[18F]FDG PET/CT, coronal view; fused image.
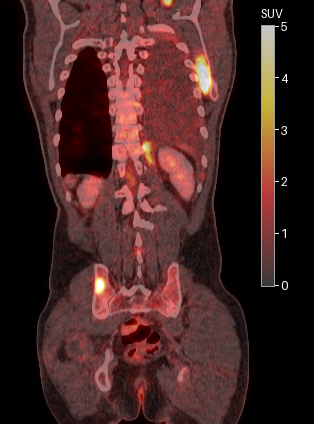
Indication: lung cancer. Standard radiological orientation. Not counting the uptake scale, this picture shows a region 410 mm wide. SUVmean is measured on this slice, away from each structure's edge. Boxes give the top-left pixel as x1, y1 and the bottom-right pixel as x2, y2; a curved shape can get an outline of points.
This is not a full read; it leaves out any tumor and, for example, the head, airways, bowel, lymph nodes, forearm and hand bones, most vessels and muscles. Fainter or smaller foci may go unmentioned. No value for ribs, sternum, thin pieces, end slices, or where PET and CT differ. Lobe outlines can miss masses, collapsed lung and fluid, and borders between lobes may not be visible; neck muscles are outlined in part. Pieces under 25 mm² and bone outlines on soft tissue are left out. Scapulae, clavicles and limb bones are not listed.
The plane lies in the back part of the trunk.
Structures:
- Left kidney: x1=158 y1=148 x2=193 y2=200; SUVmean about 1.5
- Right kidney: x1=76 y1=176 x2=101 y2=207; SUVmean about 1.4
- Liver: x1=65 y1=176 x2=75 y2=187
- Right lower lobe: x1=59 y1=56 x2=110 y2=175; SUVmean about 0.4
- Right upper lobe: x1=79 y1=49 x2=94 y2=55
- Left deep back muscles: x1=142 y1=212 x2=176 y2=284 and x1=125 y1=2 x2=144 y2=37; SUVmean about 0.6
- Right deep back muscles: x1=97 y1=210 x2=134 y2=284 and x1=101 y1=6 x2=120 y2=42; SUVmean about 0.6
- Left gluteus maximus: x1=160 y1=285 x2=237 y2=421; SUVmean about 0.5
- Right gluteus maximus: x1=44 y1=298 x2=95 y2=414; SUVmean about 0.5
- Left gluteus medius: x1=180 y1=266 x2=193 y2=288; SUVmean about 0.5
- Right gluteus medius: x1=69 y1=266 x2=93 y2=324; SUVmean about 0.5
- Left hip bone: x1=162 y1=263 x2=180 y2=316 and x1=178 y1=368 x2=185 y2=380; SUVmean about 1.4
- Right hip bone: x1=92 y1=265 x2=112 y2=318 and x1=95 y1=351 x2=111 y2=391; SUVmean about 1.2 away from the focus
- Sacrum: x1=109 y1=285 x2=169 y2=316; SUVmean about 1.3
- Vertebrae (parts of 17 levels): x1=120 y1=4 x2=125 y2=10 and x1=120 y1=15 x2=124 y2=22 and x1=140 y1=26 x2=143 y2=31 and x1=120 y1=30 x2=126 y2=38 and x1=115 y1=36 x2=142 y2=52 and x1=103 y1=38 x2=111 y2=46 and x1=107 y1=51 x2=120 y2=59 and x1=126 y1=51 x2=134 y2=59 and x1=113 y1=62 x2=118 y2=78 and x1=129 y1=64 x2=131 y2=76 and x1=125 y1=77 x2=134 y2=93 and x1=113 y1=81 x2=122 y2=93 and x1=113 y1=94 x2=135 y2=110 and x1=115 y1=109 x2=136 y2=125 and x1=113 y1=126 x2=138 y2=142 and x1=113 y1=143 x2=139 y2=160 and x1=134 y1=161 x2=140 y2=173 and x1=118 y1=163 x2=124 y2=175 and x1=137 y1=184 x2=150 y2=198 and x1=115 y1=186 x2=132 y2=211 and x1=144 y1=199 x2=153 y2=211 and x1=140 y1=203 x2=143 y2=209 and x1=121 y1=203 x2=126 y2=213 and x1=155 y1=204 x2=165 y2=209 and x1=133 y1=210 x2=148 y2=226 and x1=150 y1=223 x2=153 y2=228 and x1=135 y1=233 x2=140 y2=247 and x1=137 y1=251 x2=142 y2=262 and x1=137 y1=266 x2=140 y2=277; SUVmean about 1.7
- Right ribs: x1=73 y1=39 x2=102 y2=48 and x1=97 y1=51 x2=106 y2=59 and x1=65 y1=54 x2=75 y2=63 and x1=102 y1=64 x2=110 y2=72 and x1=60 y1=71 x2=68 y2=80 and x1=107 y1=75 x2=114 y2=87 and x1=57 y1=88 x2=63 y2=98 and x1=108 y1=88 x2=114 y2=100 and x1=109 y1=103 x2=114 y2=115 and x1=55 y1=111 x2=61 y2=119 and x1=113 y1=124 x2=114 y2=130 and x1=54 y1=135 x2=59 y2=145 and x1=112 y1=148 x2=113 y2=157 and x1=55 y1=161 x2=59 y2=173 and x1=66 y1=191 x2=70 y2=200
- Left ribs: x1=149 y1=24 x2=173 y2=33 and x1=143 y1=38 x2=152 y2=46 and x1=177 y1=43 x2=187 y2=52 and x1=139 y1=51 x2=147 y2=57 and x1=184 y1=60 x2=193 y2=67 and x1=135 y1=64 x2=143 y2=74 and x1=190 y1=75 x2=196 y2=80 and x1=134 y1=75 x2=140 y2=87 and x1=135 y1=86 x2=140 y2=100 and x1=194 y1=88 x2=200 y2=98 and x1=136 y1=103 x2=142 y2=115 and x1=197 y1=107 x2=203 y2=115 and x1=138 y1=124 x2=140 y2=128 and x1=200 y1=128 x2=206 y2=138 and x1=141 y1=146 x2=143 y2=153 and x1=201 y1=156 x2=205 y2=166 and x1=197 y1=184 x2=200 y2=190
An area of increased uptake lies in the chest, left of the midline, covering x1=194 y1=54 x2=211 y2=95; peak over SUV 5, where the scale ends. A focus of increased uptake lies in the right hip bone, at x1=96 y1=280 x2=103 y2=292; peak over SUV 5, where the scale ends. A focus of increased uptake lies in the lower chest or upper abdomen, left of the midline, next to a left rib, at x1=144 y1=144 x2=148 y2=149; peak over SUV 5, where the scale ends. There is a focus of increased uptake in the lower neck, left of the midline (peak SUV 4.7 in this picture), at x1=163 y1=0 x2=172 y2=5.